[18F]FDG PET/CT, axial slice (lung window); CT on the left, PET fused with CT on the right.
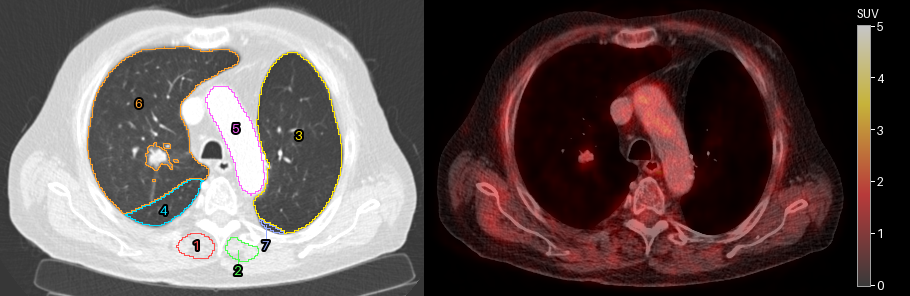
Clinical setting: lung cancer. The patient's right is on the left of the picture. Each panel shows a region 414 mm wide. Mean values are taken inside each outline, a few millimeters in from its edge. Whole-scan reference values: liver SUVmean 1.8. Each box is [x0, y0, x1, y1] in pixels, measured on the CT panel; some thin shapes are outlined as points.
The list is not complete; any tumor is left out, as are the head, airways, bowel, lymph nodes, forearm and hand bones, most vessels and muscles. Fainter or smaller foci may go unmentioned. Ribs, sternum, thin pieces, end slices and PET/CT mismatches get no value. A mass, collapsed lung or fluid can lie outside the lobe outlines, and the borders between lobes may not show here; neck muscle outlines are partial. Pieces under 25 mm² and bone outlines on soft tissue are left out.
Chest.
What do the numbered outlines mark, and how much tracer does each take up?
1: right paraspinal muscles, mean SUV 0.9
2: left paraspinal muscles, mean SUV 0.8
3: upper lobe of the left lung, mean SUV 0.2, well below the liver
4: lower lobe of the right lung, mean SUV 0.3, well below the liver
5: aorta, mean SUV 1.4, below the liver
6: upper lobe of the right lung, mean SUV 0.3, well below the liver
7: lower lobe of the left lung
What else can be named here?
Left scapula: outline 373,199 378,202 378,205 360,213 349,231 325,245 314,247 303,256 299,255 308,246 322,244 330,236 334,237 349,228 354,222 358,208
Right scapula: outline 53,182 63,185 68,190 71,205 80,215 95,227 119,239 127,246 127,251 120,254 120,244 114,237 92,228 78,216 72,210 68,198 49,187
Sternum: [188, 28, 227, 46]
Vertebrae (parts of two levels): [205, 177, 235, 213] and outline 201,220 208,220 218,228 226,228 236,223 240,225 224,239 218,253 218,242 215,236 199,227 and [229, 220, 237, 224] and [241, 234, 257, 244]; mean SUV 1.2
Right ribs: outline 105,66 91,105 87,109 84,139 80,139 79,147 79,108 88,89 and [90, 188, 117, 222] and [198, 197, 202, 205]
Left ribs: [310, 56, 337, 90] and [346, 134, 354, 162] and outline 338,199 325,227 303,241 259,240 242,221 278,236 298,237